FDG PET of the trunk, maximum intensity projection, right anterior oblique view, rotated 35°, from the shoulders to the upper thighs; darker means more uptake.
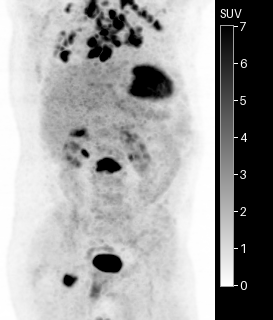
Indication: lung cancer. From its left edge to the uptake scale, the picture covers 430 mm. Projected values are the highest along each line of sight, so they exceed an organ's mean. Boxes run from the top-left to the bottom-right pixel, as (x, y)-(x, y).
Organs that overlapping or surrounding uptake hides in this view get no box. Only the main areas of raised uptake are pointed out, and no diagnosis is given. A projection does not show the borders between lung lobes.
Organs that stand out:
- Heart: (92, 55)-(176, 103); peak over SUV 7, where the scale ends
- Liver: (37, 64)-(154, 164); projected value about SUV 2.3
- Right kidney: (54, 115)-(96, 174); peak over SUV 7, where the scale ends
- Left kidney: (105, 125)-(152, 177); peak SUV 5.9 in this picture
- Urinary bladder: (89, 247)-(125, 273); peak over SUV 7, where the scale ends
An area of increased uptake lies in the chest, covering (83, 0)-(164, 61); peak over SUV 7, where the scale ends. There is a focus of increased uptake over the spine (peak over SUV 7, where the scale ends), at (95, 157)-(122, 174). A focus of increased uptake lies over the right hip bone, at (62, 272)-(78, 287); peak over SUV 7, where the scale ends. A focus of increased uptake lies in the chest, right of the midline, at (58, 49)-(72, 63); peak over SUV 7, where the scale ends. Focal uptake in the chest, right of the midline, at (67, 29)-(77, 45): peak over SUV 7, where the scale ends. There is a focus of increased uptake in the lower neck or upper chest, right of the midline (peak SUV 6.6 in this picture), at (63, 2)-(73, 14).
Further increased uptake at (90, 284)-(100, 296) (peak SUV 4.9 in this picture) lies outside the named organs, though on this projection it may overlap them.